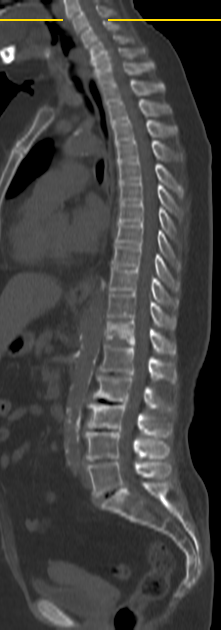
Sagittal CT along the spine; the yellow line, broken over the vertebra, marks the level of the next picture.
Level: C3.
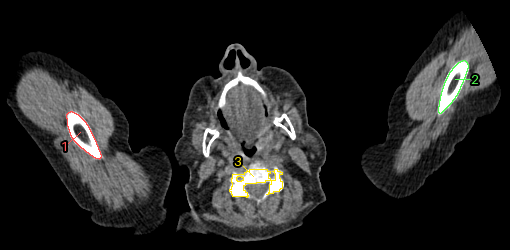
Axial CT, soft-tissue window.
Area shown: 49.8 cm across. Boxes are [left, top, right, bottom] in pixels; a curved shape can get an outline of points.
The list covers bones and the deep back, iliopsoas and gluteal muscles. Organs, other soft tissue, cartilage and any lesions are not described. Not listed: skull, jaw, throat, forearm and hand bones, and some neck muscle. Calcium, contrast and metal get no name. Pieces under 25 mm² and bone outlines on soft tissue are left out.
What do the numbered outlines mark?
1: right humerus
2: left humerus
3: C3